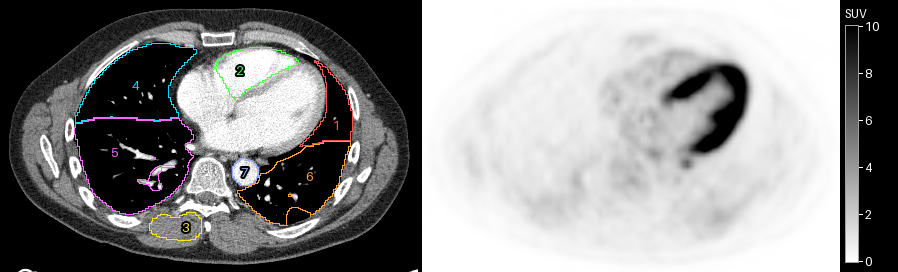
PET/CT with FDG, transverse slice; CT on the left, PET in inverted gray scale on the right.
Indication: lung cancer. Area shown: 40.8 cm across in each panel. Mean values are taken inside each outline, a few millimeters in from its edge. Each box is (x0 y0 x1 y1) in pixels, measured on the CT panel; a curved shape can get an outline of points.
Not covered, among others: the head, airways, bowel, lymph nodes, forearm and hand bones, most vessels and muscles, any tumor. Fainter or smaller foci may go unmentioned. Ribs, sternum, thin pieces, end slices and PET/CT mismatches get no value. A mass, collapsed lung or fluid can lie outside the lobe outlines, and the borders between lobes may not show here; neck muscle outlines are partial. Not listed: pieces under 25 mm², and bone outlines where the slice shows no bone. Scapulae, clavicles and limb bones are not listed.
The slice passes through the chest.
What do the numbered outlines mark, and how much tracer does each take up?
1: left upper lobe, SUVmean about 0.7
2: right ventricle, SUVmean about 2.5
3: right deep back muscles, SUVmean about 0.8
4: right middle lobe, SUVmean about 0.6
5: right lower lobe, SUVmean about 1.1
6: left lower lobe, SUVmean about 1.3
7: aorta, SUVmean about 1.9
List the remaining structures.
Myocardium: outline 297,64 313,66 321,74 325,86 324,109 315,126 301,139 284,148 271,148 268,141 290,134 311,113 316,100 313,81 300,74 265,99 240,102 240,97 246,90; over SUV 10, where the scale ends
Left atrium: (203 115 267 149); SUVmean about 2.3
Right atrium: (179 66 233 125); SUVmean about 1.9
Left ventricle: (239 75 315 140); SUVmean about 4.5
Left deep back muscles: (212 215 261 246); SUVmean about 0.8
Sternum: (201 32 234 45)
Vertebrae (parts of two levels): (188 157 227 196) and (180 201 228 216) and (205 223 210 230); SUVmean about 2.4
Right ribs: (88 41 136 85) and (65 118 73 140) and (69 157 81 176) and (80 187 94 208) and (108 215 139 226)
Left ribs: (296 43 316 57) and (348 87 358 117) and (348 141 359 162) and (334 178 352 203) and (227 191 237 207) and outline 317,218 318,220 308,230 293,237 280,237 269,233 299,226
Focal uptake in the chest, left of the midline, next to the left lower lobe and the aorta, at (258 156 275 170): peak SUV 6.2 in this picture.